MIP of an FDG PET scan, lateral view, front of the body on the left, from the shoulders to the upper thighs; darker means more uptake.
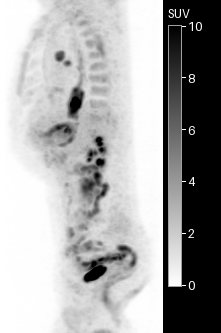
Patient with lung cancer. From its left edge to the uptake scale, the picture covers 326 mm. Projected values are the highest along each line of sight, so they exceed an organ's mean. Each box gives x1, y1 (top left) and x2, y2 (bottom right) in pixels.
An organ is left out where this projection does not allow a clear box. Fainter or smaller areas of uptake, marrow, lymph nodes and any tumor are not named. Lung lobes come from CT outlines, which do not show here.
[{"structure": "stomach", "location": "x1=25 y1=119 x2=83 y2=155", "uptake": "peak SUV 9.3 in this picture"}, {"structure": "urinary bladder", "location": "x1=74 y1=254 x2=118 y2=287", "uptake": "peak over SUV 10, where the scale ends"}, {"structure": "kidney region", "location": "x1=78 y1=122 x2=113 y2=182", "uptake": "peak over SUV 10, where the scale ends"}]
An area of increased uptake lies at the level of the chest, covering x1=66 y1=49 x2=85 y2=121; peak over SUV 10, where the scale ends. There is a focus of increased uptake at the level of the chest (peak SUV 8.0 in this picture), at x1=53 y1=50 x2=64 y2=62. A focus of increased uptake lies at the level of the chest, at x1=94 y1=37 x2=105 y2=59; peak SUV 4.9 in this picture.
Further areas of uptake project over the abdomen or pelvis at x1=74 y1=163 x2=109 y2=219, x1=105 y1=244 x2=137 y2=270, x1=71 y1=241 x2=92 y2=255, x1=101 y1=285 x2=109 y2=305, x1=67 y1=227 x2=74 y2=238 and x1=74 y1=235 x2=84 y2=244; highest among them: peak over SUV 10, where the scale ends.